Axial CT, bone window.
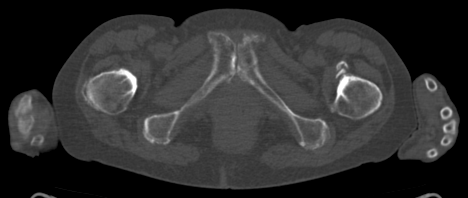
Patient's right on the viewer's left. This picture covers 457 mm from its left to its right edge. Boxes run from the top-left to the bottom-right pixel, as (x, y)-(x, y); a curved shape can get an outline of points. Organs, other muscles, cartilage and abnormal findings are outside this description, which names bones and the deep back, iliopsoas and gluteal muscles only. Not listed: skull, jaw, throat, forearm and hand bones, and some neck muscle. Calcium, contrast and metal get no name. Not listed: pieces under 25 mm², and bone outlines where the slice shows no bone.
The slice passes through the pelvis.
[{"structure": "left ischium and pubic bone", "location": "outline (248, 33) (264, 36) (264, 40) (255, 44) (255, 55) (265, 83) (296, 115) (326, 122) (329, 134) (318, 148) (300, 145) (296, 127) (237, 74) (237, 46)"}, {"structure": "right ischium and pubic bone", "location": "outline (210, 32) (224, 32) (235, 42) (235, 72) (229, 80) (220, 81) (212, 91) (179, 115) (170, 130) (169, 142) (149, 142) (143, 135) (145, 118) (181, 109) (210, 74) (213, 61) (213, 46) (208, 40)"}, {"structure": "left femur", "location": "(330, 71)-(382, 119)"}, {"structure": "right femur", "location": "(83, 68)-(137, 114)"}, {"structure": "left gluteus maximus", "location": "outline (363, 126) (372, 127) (372, 138) (330, 162) (271, 168) (263, 160) (265, 153) (274, 147) (321, 152)"}, {"structure": "right gluteus maximus", "location": "outline (94, 113) (112, 119) (143, 143) (156, 147) (187, 146) (198, 155) (189, 163) (165, 163) (109, 145) (100, 140) (89, 126) (89, 116)"}, {"structure": "left iliopsoas", "location": "(325, 66)-(338, 80)"}, {"structure": "right iliopsoas", "location": "(131, 59)-(147, 72)"}]